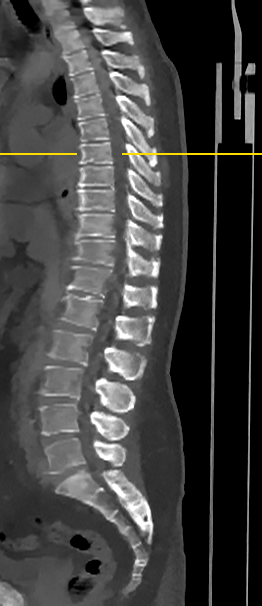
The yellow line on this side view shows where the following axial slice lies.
The line crosses the T7 vertebral body.
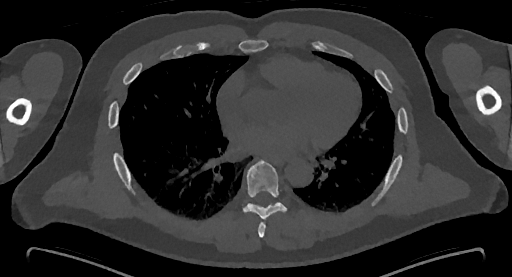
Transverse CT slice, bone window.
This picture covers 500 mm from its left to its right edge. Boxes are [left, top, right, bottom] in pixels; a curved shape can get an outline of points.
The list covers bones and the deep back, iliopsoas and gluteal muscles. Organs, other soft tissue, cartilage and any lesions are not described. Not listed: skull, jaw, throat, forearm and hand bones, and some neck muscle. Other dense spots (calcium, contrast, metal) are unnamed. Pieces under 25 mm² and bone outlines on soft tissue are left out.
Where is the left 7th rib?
Outline 398,155 400,155 400,166 393,182 372,205 372,201 383,190 386,174.
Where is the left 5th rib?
At [375, 71, 393, 93].
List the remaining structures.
Right 5th rib: [123, 63, 142, 83]
Right deep back muscles: [217, 214, 257, 245]
Left deep back muscles: [268, 215, 314, 242]
Right humerus: [4, 97, 31, 125]
Part of T6: [258, 225, 264, 236]
Left 6th rib: [398, 107, 407, 134]
Right 7th rib: [114, 154, 134, 194]
Sternum: [238, 39, 268, 52]
Right 4th rib: [160, 46, 183, 59]
Left 4th rib: [315, 41, 353, 57]
T7 vertebra: [247, 162, 280, 196] and [244, 203, 284, 219]
Right 6th rib: [109, 101, 117, 128]
Left humerus: [476, 85, 503, 115]